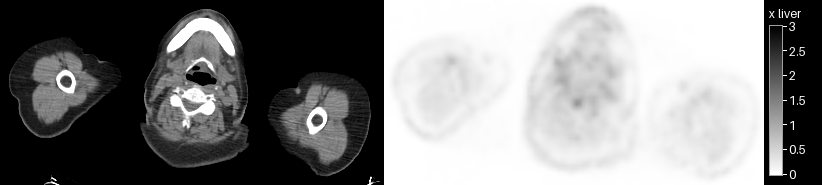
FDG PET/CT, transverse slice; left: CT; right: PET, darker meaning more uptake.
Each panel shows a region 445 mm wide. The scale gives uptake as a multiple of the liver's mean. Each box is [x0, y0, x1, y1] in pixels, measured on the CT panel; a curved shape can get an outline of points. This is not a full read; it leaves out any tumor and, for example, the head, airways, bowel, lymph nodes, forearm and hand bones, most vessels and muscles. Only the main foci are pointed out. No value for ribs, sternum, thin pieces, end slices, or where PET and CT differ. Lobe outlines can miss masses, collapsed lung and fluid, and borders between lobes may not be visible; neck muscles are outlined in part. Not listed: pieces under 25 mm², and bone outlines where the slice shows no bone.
Level of the middle cervical spine.
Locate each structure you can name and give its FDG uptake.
[{"structure": "left humerus", "location": "[307, 107, 326, 134]", "uptake": "mean uptake 0.2 times the liver's"}, {"structure": "right humerus", "location": "[57, 70, 75, 93]", "uptake": "mean uptake 0.3 times the liver's"}, {"structure": "cervical vertebrae (parts of two levels)", "location": "[174, 88, 213, 111] and outline 174,95 180,99 182,106 188,112 195,111 203,105 206,105 204,110 211,112 208,114 202,111 197,112 189,117 189,126 183,125 184,112 180,106 172,105 171,103 171,97"}]